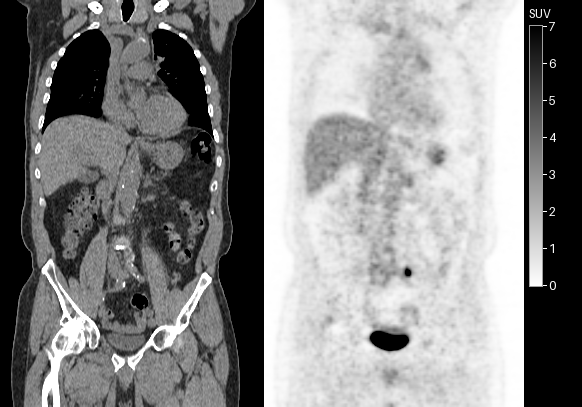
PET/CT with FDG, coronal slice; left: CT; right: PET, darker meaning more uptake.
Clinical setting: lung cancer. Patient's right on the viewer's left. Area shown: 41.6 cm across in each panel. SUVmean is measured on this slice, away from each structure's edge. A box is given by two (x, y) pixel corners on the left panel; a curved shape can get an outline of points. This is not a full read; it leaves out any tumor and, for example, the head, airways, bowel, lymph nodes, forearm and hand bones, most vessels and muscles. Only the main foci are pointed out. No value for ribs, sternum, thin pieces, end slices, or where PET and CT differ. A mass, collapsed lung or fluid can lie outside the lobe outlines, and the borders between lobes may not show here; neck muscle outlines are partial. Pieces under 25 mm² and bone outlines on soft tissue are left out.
The plane lies in the middle of the trunk.
On this slice:
- Left adrenal gland: (143, 174)-(154, 187)
- Urinary bladder: (107, 332)-(144, 350); peak over SUV 7, where the scale ends
- Gallbladder: (80, 176)-(83, 179)
- Liver: (39, 116)-(130, 194); SUVmean about 2.8
- Left lower lobe: (189, 111)-(211, 134); SUVmean about 0.5
- Right lower lobe: outline (68, 109) (81, 109) (82, 111) (100, 113) (100, 115) (97, 117) (85, 115) (84, 113) (59, 115) (51, 119) (42, 132) (45, 114) (58, 113)
- Right middle lobe: (46, 83)-(103, 113); SUVmean about 0.6
- Left upper lobe: (152, 30)-(207, 113); SUVmean about 0.7
- Right upper lobe: (51, 30)-(109, 85); SUVmean about 0.6
- Pancreas: (155, 173)-(169, 179)
- Stomach: (140, 143)-(183, 170); SUVmean about 2.4; within 1 cm of its outline or inside it: peak SUV 4.6 in this picture
- Left thyroid lobe: (130, 0)-(144, 22); SUVmean about 1.6
- Right thyroid lobe: (112, 4)-(120, 22); SUVmean about 1.8
- Myocardium: outline (156, 90) (163, 90) (173, 96) (185, 111) (184, 123) (173, 134) (166, 134) (165, 136) (163, 134) (150, 134) (149, 132) (143, 132) (137, 125) (137, 116) (146, 128) (167, 129) (176, 123) (178, 119) (176, 105) (167, 98) (150, 98) (152, 92); SUVmean about 1.2
- Right atrium: (103, 92)-(133, 127); SUVmean about 2.0
- Left ventricle: (136, 99)-(177, 128); SUVmean about 2.0
- Aorta: (120, 159)-(139, 213) and (121, 39)-(149, 63) and (125, 83)-(137, 97) and (127, 251)-(131, 260); SUVmean about 2.2
- Left common iliac artery: (129, 264)-(144, 282)
- Left iliac artery: (148, 309)-(152, 316)
- Right iliac artery: (108, 279)-(124, 290) and (99, 291)-(105, 305)
- Left common iliac vein: (119, 270)-(128, 278)
- Left external iliac vein: (147, 317)-(155, 327)
- Right common iliac vein: (109, 268)-(118, 278); SUVmean about 2.3
- Right iliac vein: (98, 306)-(103, 316)
- Inferior vena cava: (101, 159)-(118, 188) and (103, 191)-(109, 213) and (109, 249)-(117, 263) and (112, 124)-(125, 132); SUVmean about 2.7
- Portal and splenic vein: (152, 174)-(155, 177)
- Pulmonary artery: (126, 62)-(150, 80); SUVmean about 1.9
- Left gluteus medius: (202, 293)-(220, 331); SUVmean about 1.1
- Right gluteus medius: (29, 276)-(48, 340); SUVmean about 0.9
- Left gluteus minimus: (192, 294)-(207, 337); SUVmean about 1.0
- Right gluteus minimus: (48, 285)-(59, 327); SUVmean about 1.0
- Left iliopsoas: (143, 246)-(197, 322) and (178, 343)-(196, 372); SUVmean about 0.9
- Right iliopsoas: (56, 229)-(105, 316) and (61, 364)-(66, 370); SUVmean about 1.1
- Left hip bone: outline (203, 272) (208, 274) (210, 282) (197, 298) (196, 305) (189, 313) (185, 327) (178, 329) (171, 344) (161, 350) (156, 350) (153, 346) (146, 346) (133, 370) (129, 367) (129, 356) (138, 353) (145, 346) (157, 326) (176, 322) (178, 313) (190, 296) (197, 290) (197, 283); SUVmean about 1.1
- Right ilium and acetabulum: outline (49, 259) (53, 261) (55, 277) (59, 284) (81, 312) (95, 324) (100, 340) (94, 348) (90, 348) (87, 336) (84, 333) (82, 335) (82, 332) (78, 329) (63, 329) (60, 323) (63, 309) (59, 298) (46, 274) (42, 273) (42, 266); SUVmean about 1.2
- Right pubic bone: (112, 354)-(123, 370); SUVmean about 1.3
- Left clavicle: (154, 0)-(167, 12); SUVmean about 0.7
- Right clavicle: (88, 2)-(101, 14)
- Left femur: (177, 338)-(181, 344)
- Right femur: (42, 326)-(84, 406); SUVmean about 0.8
- Vertebra: (115, 246)-(124, 248)
- Right ribs: (88, 23)-(97, 29) and (73, 34)-(79, 38) and (58, 49)-(64, 55) and (51, 62)-(55, 68) and (46, 79)-(50, 85) and (43, 94)-(48, 102) and (38, 116)-(43, 128) and (35, 143)-(39, 153) and (35, 169)-(38, 177) and (39, 197)-(43, 203)
- Left ribs: (159, 23)-(169, 29) and (179, 34)-(186, 38) and (193, 51)-(199, 57) and (200, 68)-(205, 74) and (204, 86)-(210, 93) and (208, 105)-(211, 115) and (213, 129)-(217, 142) and (217, 156)-(220, 166) and (211, 180)-(216, 188)
There is increased uptake at (140, 268)-(146, 277) (peak over SUV 7, where the scale ends).